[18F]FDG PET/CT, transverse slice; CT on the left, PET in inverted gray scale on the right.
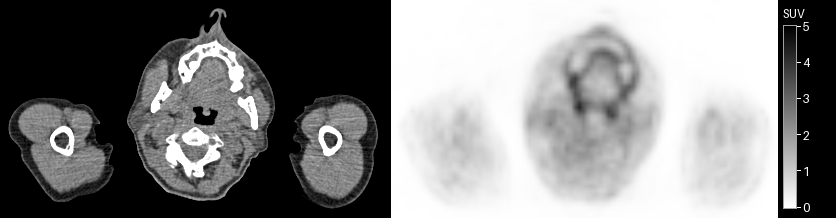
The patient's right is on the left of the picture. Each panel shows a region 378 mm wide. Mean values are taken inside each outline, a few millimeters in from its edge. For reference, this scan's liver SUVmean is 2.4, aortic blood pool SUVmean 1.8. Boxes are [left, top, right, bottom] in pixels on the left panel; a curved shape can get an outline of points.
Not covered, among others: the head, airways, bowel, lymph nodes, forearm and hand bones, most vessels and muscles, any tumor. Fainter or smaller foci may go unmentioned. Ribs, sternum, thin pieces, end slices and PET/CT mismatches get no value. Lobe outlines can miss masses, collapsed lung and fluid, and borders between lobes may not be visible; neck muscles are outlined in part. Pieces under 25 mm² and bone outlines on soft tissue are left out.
Level of the upper cervical spine.
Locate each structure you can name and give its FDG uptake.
| Structure | Location | Uptake |
|---|---|---|
| left humerus | [319, 125, 341, 156] | mean SUV 1.0 |
| right humerus | [50, 126, 73, 155] | mean SUV 1.1 |
| cervical vertebrae (parts of two levels) | [182, 127, 208, 144] and outline 171,135 178,135 173,141 194,164 216,144 216,139 211,137 213,135 222,142 215,149 219,155 202,165 202,175 194,175 193,171 188,175 178,160 175,163 171,161 171,149 166,141 and [168, 147, 170, 161] | mean SUV 2.0 |
There is a focus of increased uptake at the level of the upper neck, near the midline, in front of the spine (SUV up to 4.3 here), at [184, 99, 193, 112]. Focal uptake at the level of the upper neck, near the midline, in front of the spine, at [179, 76, 186, 97]: SUV up to 3.7 here. Focal uptake at the level of the upper neck, left of the midline, in front of the spine, at [216, 107, 223, 117]: SUV up to 3.7 here.